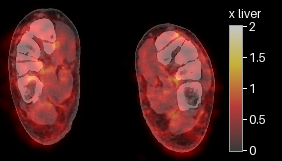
[18F]FDG PET/CT, axial slice; PET fused with CT.
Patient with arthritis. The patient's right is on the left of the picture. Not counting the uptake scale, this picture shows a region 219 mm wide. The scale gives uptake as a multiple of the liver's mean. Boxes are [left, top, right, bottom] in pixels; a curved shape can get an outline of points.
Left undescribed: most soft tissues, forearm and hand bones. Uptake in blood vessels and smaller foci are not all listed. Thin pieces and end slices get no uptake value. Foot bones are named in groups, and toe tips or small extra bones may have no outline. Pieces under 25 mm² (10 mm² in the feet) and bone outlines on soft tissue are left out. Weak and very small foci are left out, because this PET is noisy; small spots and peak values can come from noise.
The slice passes through the ankles or feet.
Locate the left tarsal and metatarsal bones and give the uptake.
At [156, 30, 201, 109]; about 0.3 x liver.
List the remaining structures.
Right tarsal and metatarsal bones: [16, 17, 55, 102]; about 0.5 x liver